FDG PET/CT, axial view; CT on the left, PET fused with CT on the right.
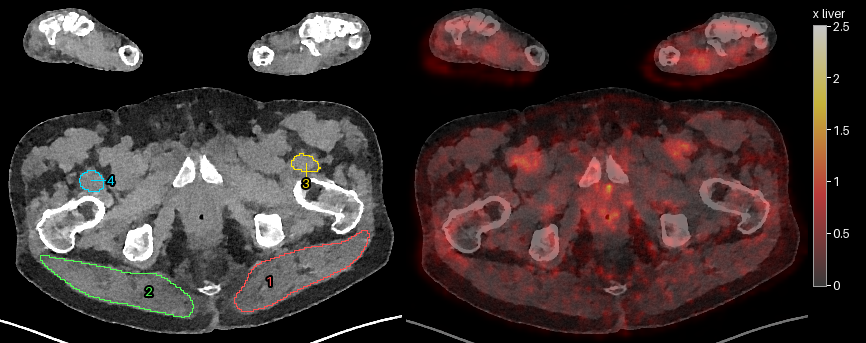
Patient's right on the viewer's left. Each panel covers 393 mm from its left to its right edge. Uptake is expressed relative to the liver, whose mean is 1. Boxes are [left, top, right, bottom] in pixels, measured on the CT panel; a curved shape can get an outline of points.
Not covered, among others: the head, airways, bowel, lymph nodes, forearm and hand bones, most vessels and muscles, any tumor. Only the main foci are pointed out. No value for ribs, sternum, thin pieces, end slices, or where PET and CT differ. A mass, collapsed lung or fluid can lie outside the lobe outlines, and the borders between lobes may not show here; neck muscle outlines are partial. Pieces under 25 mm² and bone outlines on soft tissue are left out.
The slice passes through the pelvis.
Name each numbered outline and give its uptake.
1: left gluteus maximus, mean uptake 0.3 times the liver's
2: right gluteus maximus, mean uptake 0.2 times the liver's
3: left iliopsoas, mean uptake 0.2 times the liver's
4: right iliopsoas, mean uptake 0.2 times the liver's
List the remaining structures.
Left ischium: [254, 212, 283, 246]; mean uptake 0.3 times the liver's
Left pubic body: [201, 155, 221, 183]; mean uptake 0.4 times the liver's
Right ischium: [124, 223, 152, 260]; mean uptake 0.3 times the liver's
Right pubic body: [173, 156, 195, 186]; mean uptake 0.7 times the liver's
Coccyx or lowest sacrum: [199, 286, 220, 294]
Left femur: [294, 177, 363, 233]; mean uptake 0.2 times the liver's
Right femur: [37, 195, 105, 251]; mean uptake 0.3 times the liver's